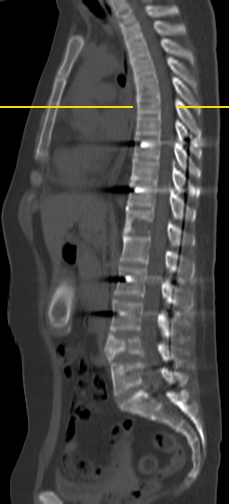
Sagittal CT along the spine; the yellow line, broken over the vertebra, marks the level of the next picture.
The line crosses the T7 vertebral body.
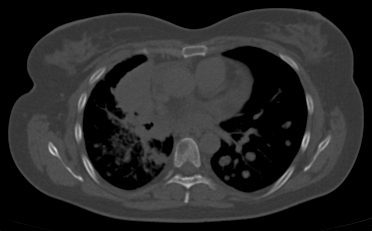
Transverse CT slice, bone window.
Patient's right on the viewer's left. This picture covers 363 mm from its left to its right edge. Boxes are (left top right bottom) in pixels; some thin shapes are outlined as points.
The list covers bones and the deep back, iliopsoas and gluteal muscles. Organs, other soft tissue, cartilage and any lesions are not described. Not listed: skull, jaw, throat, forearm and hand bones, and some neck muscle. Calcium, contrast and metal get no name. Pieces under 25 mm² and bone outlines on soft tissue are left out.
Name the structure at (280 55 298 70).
Left 4th rib.
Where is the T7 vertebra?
At (174 138 199 167) and (163 174 216 188).
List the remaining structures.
Part of T6: (185 192 188 202)
Right 7th rib: (83 157 99 183)
Right 5th rib: (78 94 85 111)
Right 6th rib: (75 124 81 142)
Left 6th rib: (302 132 308 151)
Left 5th rib: (306 95 313 114)
Right scapula: (48 142 81 179)
Left 7th rib: (262 168 293 196)
Left scapula: (305 136 330 169)
Right 4th rib: (89 67 104 83)
Left deep back muscles: (192 186 222 203)
Right deep back muscles: (155 184 184 202)
Sternum: (181 45 206 56)